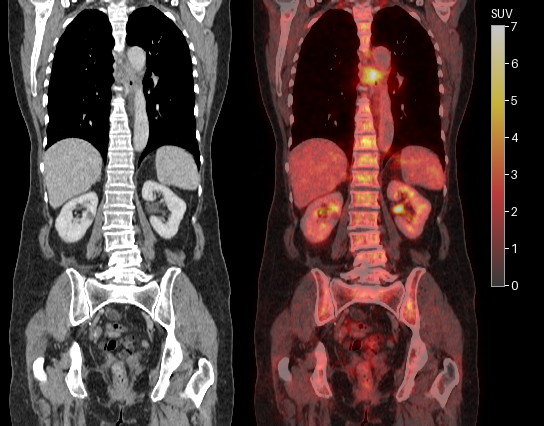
18F-FDG PET/CT, coronal view; left: CT; right: fused PET/CT.
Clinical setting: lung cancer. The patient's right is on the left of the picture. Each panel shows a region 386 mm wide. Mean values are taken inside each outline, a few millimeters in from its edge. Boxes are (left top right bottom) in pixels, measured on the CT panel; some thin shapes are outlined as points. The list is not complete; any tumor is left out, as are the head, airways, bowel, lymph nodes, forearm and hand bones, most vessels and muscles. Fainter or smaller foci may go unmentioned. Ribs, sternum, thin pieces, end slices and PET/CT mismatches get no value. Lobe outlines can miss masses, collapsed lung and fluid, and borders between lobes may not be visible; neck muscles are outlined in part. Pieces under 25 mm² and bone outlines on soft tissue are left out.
The plane lies in the back part of the trunk.
Right adrenal gland: (97 175 99 181). Left kidney, (141 180 185 237), SUVmean 2.6. The right kidney is at (55 191 97 241), SUVmean 2.4. Liver, (43 139 102 207), SUVmean 2.2. The left lower lobe is at (145 69 199 166) and (138 158 141 164), SUVmean 0.5. Right lower lobe, (45 68 110 160), SUVmean 0.4. The left upper lobe is at (126 8 191 74), SUVmean 0.4. Right upper lobe, (48 9 113 93), SUVmean 0.4. Spleen (156 145 199 189): SUVmean 2.3. Aorta (133 81 148 151) and (127 47 145 72): SUVmean 1.6. Right gluteus maximus (27 310 44 359) and (43 405 47 414): SUVmean 0.8. Left gluteus medius, (173 276 214 356), SUVmean 0.9. Right gluteus medius, (48 272 69 333), SUVmean 0.8. The left psoas is at outline 135,195 148,223 148,228 152,231 152,256 150,258 147,256 145,242 140,232, SUVmean 0.7. The right psoas is at (86 199 103 256), SUVmean 0.8. Left ilium, acetabulum and ischium, (151 266 181 401), SUVmean 2.0. Right ilium, (66 268 89 326), SUVmean 2.3. The right hip bone is at (65 343 86 397), SUVmean 1.9. The sacrum is at (84 278 159 316), SUVmean 1.9. Right clavicle at (71 0 75 1). The left femur is at (182 358 213 406), SUVmean 0.8. Right femur at (32 357 45 382). Left humerus (189 0 210 7): SUVmean 1.5. Right humerus (30 0 50 5): SUVmean 0.3. Left scapula, (187 0 204 22) and (171 0 177 5), SUVmean 1.1. Right scapula, outline 51,0 53,0 53,5 44,24 34,69 35,95 33,95 31,89 31,56 36,33 35,6 47,6 and (61 0 69 7), SUVmean 1.2. The vertebrae (parts of 16 levels) are at (104 0 108 1) and (118 2 122 5) and (111 4 115 7) and (107 8 126 22) and (111 23 125 35) and (113 34 125 44) and (117 47 120 52) and (114 98 122 100) and (110 103 125 115) and (109 118 129 132) and (109 135 131 149) and (107 152 133 168) and (106 171 134 187) and (104 190 134 207) and (102 210 132 228) and (104 231 136 250) and (109 250 140 267) and (95 268 150 282), SUVmean 3.0. Right ribs at (63 19 72 27) and (54 38 56 44) and (48 54 52 61) and (46 68 49 72) and (43 79 47 85) and (43 96 47 106) and (45 114 47 125) and (43 137 45 145) and (40 163 42 172) and (45 191 47 202). The left ribs are at (165 13 174 22) and (182 30 187 37) and (189 43 193 50) and (192 56 195 63) and (193 69 195 76) and (194 84 197 93) and (194 105 197 115) and (196 131 199 140) and (200 154 202 162) and (198 186 200 194).
On PET there is increased uptake at (148 205 158 213), (157 188 161 190) and (165 193 167 196), in or next to the left kidney (brightest of these: peak above SUV 7, the top of the scale). Increased uptake in or close to the right kidney lies at (73 210 78 213) and (82 206 91 211); highest among them: peak SUV 4.7 in this picture.
A focus of increased uptake lies in the chest, near the midline, next to the aorta, at (115 66 137 83); peak above SUV 7, the top of the scale.